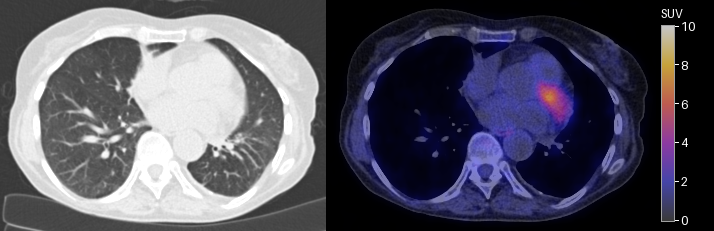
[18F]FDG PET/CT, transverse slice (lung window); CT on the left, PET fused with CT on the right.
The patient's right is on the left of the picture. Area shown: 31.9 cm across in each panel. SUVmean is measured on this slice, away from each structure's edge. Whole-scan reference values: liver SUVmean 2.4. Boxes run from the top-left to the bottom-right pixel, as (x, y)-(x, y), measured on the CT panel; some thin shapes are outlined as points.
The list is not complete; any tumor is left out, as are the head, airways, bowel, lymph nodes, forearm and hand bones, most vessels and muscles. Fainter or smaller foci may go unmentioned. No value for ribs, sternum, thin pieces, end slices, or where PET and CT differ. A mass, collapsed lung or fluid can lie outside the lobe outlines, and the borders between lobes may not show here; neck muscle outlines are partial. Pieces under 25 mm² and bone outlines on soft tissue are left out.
The slice passes through the chest.
| Structure | Location | Uptake |
|---|---|---|
| lower lobe of the left lung | (188, 133)-(276, 196) | mean SUV 0.5, well below the liver |
| lower lobe of the right lung | (38, 80)-(150, 198) | mean SUV 0.5, well below the liver |
| middle lobe of the right lung | (49, 37)-(141, 107) | mean SUV 0.3, well below the liver |
| upper lobe of the left lung | outline (214, 37) (236, 48) (265, 74) (278, 91) (284, 114) (278, 149) (232, 132) (245, 113) (245, 84) (231, 60) (206, 41) | mean SUV 0.4, well below the liver |
| upper lobe of the right lung | (146, 42)-(176, 55) | - |
| heart muscle | (205, 80)-(241, 121) | mean SUV 5.2, well above the liver |
| left atrium | (149, 97)-(213, 129) | mean SUV 1.5, below the liver |
| right atrium | (134, 57)-(167, 101) | mean SUV 1.4, below the liver |
| left ventricle | (197, 85)-(208, 99) | - |
| right ventricle | (194, 51)-(231, 83) | mean SUV 1.6, below the liver |
| aorta | (174, 131)-(204, 161) and (168, 67)-(193, 93) | mean SUV 1.3, below the liver |
| left paraspinal muscles | (162, 188)-(204, 212) | mean SUV 1.1 |
| right paraspinal muscles | (122, 188)-(151, 209) | mean SUV 1.2 |
| left scapula | (280, 159)-(293, 173) | - |
| sternum | (144, 29)-(185, 41) | - |
| vertebrae (parts of two levels) | (138, 133)-(171, 180) and (143, 179)-(168, 197) | - |
| right ribs | (85, 31)-(101, 43) and (48, 59)-(62, 73) and (34, 84)-(44, 99) and (34, 116)-(39, 138) and (43, 160)-(74, 200) and outline (136, 162) (139, 170) (128, 192) (116, 200) (105, 201) (106, 197) (113, 194) (126, 182) | - |
| left ribs | (240, 50)-(264, 70) and (279, 90)-(288, 104) and (285, 114)-(290, 133) and (272, 145)-(284, 172) and (171, 162)-(199, 196) and (222, 188)-(254, 207) | - |